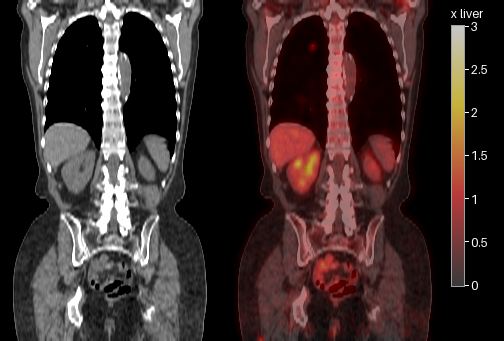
18F-FDG PET/CT, coronal reformat; CT on the left, PET fused with CT on the right.
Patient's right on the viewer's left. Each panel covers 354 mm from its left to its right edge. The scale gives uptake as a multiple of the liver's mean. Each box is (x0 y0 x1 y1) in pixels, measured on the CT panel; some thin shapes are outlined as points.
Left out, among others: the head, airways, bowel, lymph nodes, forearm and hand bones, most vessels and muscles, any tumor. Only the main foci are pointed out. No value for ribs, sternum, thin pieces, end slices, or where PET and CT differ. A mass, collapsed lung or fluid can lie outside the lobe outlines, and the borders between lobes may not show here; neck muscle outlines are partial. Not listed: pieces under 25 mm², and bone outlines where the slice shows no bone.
The plane lies in the back part of the trunk.
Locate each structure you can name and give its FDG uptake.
Left kidney: (138 156 155 180). The right kidney is at (61 150 95 193), mean uptake 1.3 times the liver's. The liver is at (44 122 89 168), mean uptake on this slice 1.0 times the whole liver's mean. The left lower lobe is at (124 59 175 149), mean uptake 0.1 times the liver's. The right lower lobe is at (45 63 101 146), mean uptake 0.2 times the liver's. The left upper lobe is at (119 13 169 65), mean uptake 0.1 times the liver's. The right upper lobe is at (49 16 102 87), mean uptake 0.1 times the liver's. Spleen, (143 135 170 171), mean uptake 0.7 times the liver's. Aorta, (119 53 131 99), mean uptake 0.6 times the liver's. Left deep back muscles at (113 0 123 5). The right deep back muscles are at (88 0 102 8). The left gluteus maximus is at (151 244 180 340), mean uptake 0.2 times the liver's. Right gluteus maximus (33 250 59 340): mean uptake 0.2 times the liver's. The left gluteus medius is at (150 225 160 262), mean uptake 0.2 times the liver's. Right gluteus medius, (56 219 71 271), mean uptake 0.3 times the liver's. The right psoas is at (94 160 100 184). Left ilium, (137 216 158 265), mean uptake 0.5 times the liver's. Left ischium at (144 307 153 321). Right ilium (61 216 87 265): mean uptake 0.5 times the liver's. The right hip bone is at (67 288 82 327), mean uptake 0.4 times the liver's. Sacrum, (81 222 139 259) and (120 225 131 234), mean uptake 0.5 times the liver's. Left scapula: outline 177,13 180,13 178,25 178,46 182,69 180,80 177,31 175,25 166,18 166,16 176,16 and (181 0 192 5). Right scapula at outline 41,16 47,16 48,19 50,16 55,16 55,18 51,24 48,24 47,27 44,28 41,68 39,72 41,78 40,83 38,69 40,65 43,33 and (28 0 39 8). Vertebrae (parts of 18 levels), (105 0 109 5) and (101 3 115 12) and (113 6 123 18) and (94 9 104 18) and (103 22 119 33) and (104 38 118 46) and (103 47 117 58) and (103 59 116 68) and (102 69 116 80) and (102 81 118 93) and (102 94 120 105) and (103 106 122 118) and (102 119 123 130) and (101 131 124 146) and (102 147 123 159) and (102 166 107 177) and (118 166 127 177) and outline 104,178 107,178 108,185 112,185 113,191 116,185 118,188 121,187 122,178 125,178 129,185 137,185 137,187 131,187 130,190 126,190 125,187 122,191 122,202 118,202 118,197 115,193 112,193 107,199 105,191 99,190 97,187 97,185 102,184 and (95 194 112 212) and outline 124,194 126,194 126,199 129,200 130,203 134,203 134,205 126,205 124,202 124,212 123,215 120,215 116,209 115,203 116,200 118,203 122,203 and (94 206 109 224) and (117 206 129 224), mean uptake 0.7 times the liver's. Right ribs: (69 13 92 24) and (100 22 101 27) and (59 31 63 37) and (52 44 55 52) and (49 59 51 65) and (46 69 49 77) and (45 81 47 90) and (43 97 46 105) and (42 116 44 124) and (42 138 43 146) and (48 163 49 171). Left ribs at outline 129,6 132,6 133,9 145,9 145,12 149,13 150,18 148,18 147,15 141,15 140,12 127,12 and (120 19 122 24) and (156 25 161 30) and (163 38 167 43) and (168 50 172 58) and (171 66 175 71) and (173 78 177 87) and (176 94 179 102) and (176 109 179 118) and (176 131 178 140) and (172 153 175 162).
On PET there is increased uptake at (82 166 85 171), in or next to the right kidney (peak uptake 2.2 times the liver's mean).